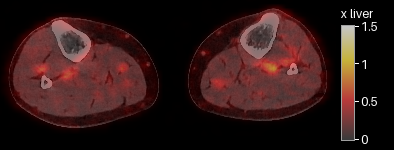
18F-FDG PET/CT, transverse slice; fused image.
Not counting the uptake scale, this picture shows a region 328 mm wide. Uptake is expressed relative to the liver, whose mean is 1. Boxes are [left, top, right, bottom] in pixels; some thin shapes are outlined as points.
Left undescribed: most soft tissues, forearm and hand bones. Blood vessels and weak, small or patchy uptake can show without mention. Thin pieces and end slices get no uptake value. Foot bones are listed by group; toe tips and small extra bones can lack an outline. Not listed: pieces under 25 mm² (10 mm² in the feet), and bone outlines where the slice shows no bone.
Lower legs.
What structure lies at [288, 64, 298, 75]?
Left fibula.
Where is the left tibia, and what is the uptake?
At [241, 11, 278, 58]; mean uptake 0.1 times the liver's.
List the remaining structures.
Right tibia: [52, 19, 89, 61]; mean uptake 0.1 times the liver's
Right fibula: [41, 76, 51, 89]